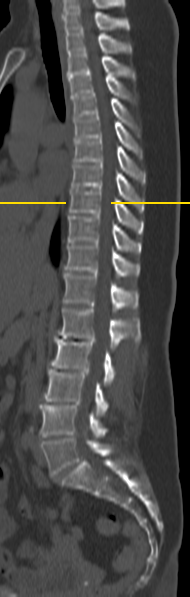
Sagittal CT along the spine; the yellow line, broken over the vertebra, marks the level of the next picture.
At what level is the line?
Level: T9.
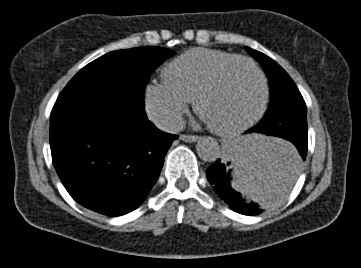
CT, axial slice, soft-tissue window.
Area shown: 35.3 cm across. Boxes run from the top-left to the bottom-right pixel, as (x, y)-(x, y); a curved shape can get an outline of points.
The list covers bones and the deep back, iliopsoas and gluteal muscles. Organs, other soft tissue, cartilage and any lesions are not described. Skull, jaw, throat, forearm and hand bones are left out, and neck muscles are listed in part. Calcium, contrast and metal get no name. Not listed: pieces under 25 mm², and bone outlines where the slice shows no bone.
Part of T8: (178, 206)-(183, 221). The T9 vertebra is at (152, 146)-(211, 208). The left 5th rib is at (257, 45)-(274, 57). The left 6th rib is at (298, 86)-(310, 107). Left 7th rib: (307, 129)-(314, 153). The left 8th rib is at (286, 175)-(303, 205). Left 9th rib: (220, 208)-(259, 224) and (199, 179)-(204, 187). Right 5th rib at (78, 51)-(99, 68). Right 6th rib at (46, 92)-(57, 117). Right 7th rib: (44, 145)-(51, 168). The right 8th rib is at (58, 185)-(82, 213). Right 9th rib: (110, 208)-(143, 224) and (147, 197)-(154, 207). Left deep back muscles: (186, 202)-(223, 225). Right deep back muscles at (141, 202)-(177, 227).